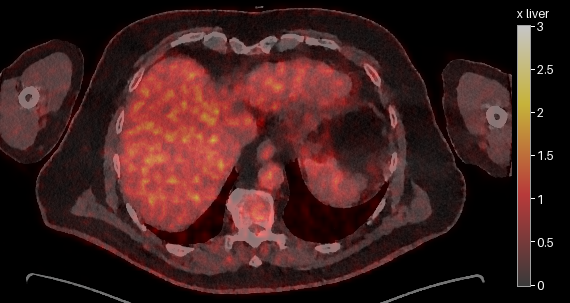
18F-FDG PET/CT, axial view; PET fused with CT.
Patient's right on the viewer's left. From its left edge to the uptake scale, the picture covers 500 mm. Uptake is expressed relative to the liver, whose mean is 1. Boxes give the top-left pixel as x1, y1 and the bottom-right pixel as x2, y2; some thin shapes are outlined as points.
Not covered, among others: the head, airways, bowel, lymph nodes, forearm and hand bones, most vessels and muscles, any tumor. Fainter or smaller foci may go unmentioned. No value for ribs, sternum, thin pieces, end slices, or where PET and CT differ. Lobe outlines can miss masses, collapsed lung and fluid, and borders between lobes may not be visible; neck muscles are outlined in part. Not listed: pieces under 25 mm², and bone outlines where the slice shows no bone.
Level of the lung bases and upper abdomen.
The liver is at x1=120 y1=57 x2=252 y2=230, here 1.0 times the whole liver's mean. Lower lobe of the left lung x1=284 y1=163 x2=386 y2=241: about 0.2 x liver. Lower lobe of the right lung, outline 232,172 235,178 223,205 220,230 214,236 206,241 175,244 153,233 152,229 166,234 191,229 212,207, about 0.3 x liver. The spleen is at x1=304 y1=160 x2=366 y2=208, about 0.7 x liver. The stomach with its contents is at x1=307 y1=142 x2=318 y2=155. The heart muscle is at x1=291 y1=72 x2=350 y2=129. Right ventricle, x1=244 y1=58 x2=333 y2=111, about 0.9 x liver. The aorta is at x1=258 y1=165 x2=283 y2=188, about 1.0 x liver. The IVC is at x1=238 y1=120 x2=255 y2=147, about 0.6 x liver. The left paraspinal muscles are at x1=261 y1=244 x2=313 y2=266, about 0.4 x liver. Right paraspinal muscles x1=194 y1=244 x2=250 y2=270: about 0.4 x liver. The left humerus is at x1=487 y1=105 x2=507 y2=127, about 0.2 x liver. Right humerus, x1=18 y1=86 x2=39 y2=107, about 0.2 x liver. Sternum at x1=242 y1=43 x2=263 y2=53. Vertebrae (parts of two levels), x1=226 y1=189 x2=284 y2=250 and x1=250 y1=257 x2=260 y2=265, about 0.8 x liver. Right ribs at x1=129 y1=70 x2=142 y2=91 and x1=117 y1=112 x2=123 y2=133 and x1=114 y1=155 x2=119 y2=177 and x1=127 y1=204 x2=146 y2=231 and x1=167 y1=244 x2=194 y2=256. Left ribs at x1=365 y1=64 x2=380 y2=86 and x1=389 y1=107 x2=396 y2=128 and x1=391 y1=154 x2=396 y2=174 and x1=368 y1=200 x2=384 y2=225 and x1=314 y1=244 x2=337 y2=253.